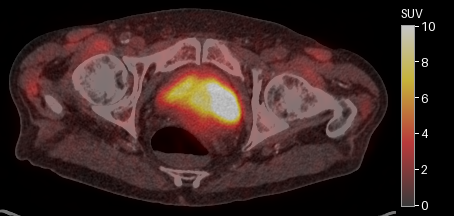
FDG PET/CT, axial view; PET fused with CT.
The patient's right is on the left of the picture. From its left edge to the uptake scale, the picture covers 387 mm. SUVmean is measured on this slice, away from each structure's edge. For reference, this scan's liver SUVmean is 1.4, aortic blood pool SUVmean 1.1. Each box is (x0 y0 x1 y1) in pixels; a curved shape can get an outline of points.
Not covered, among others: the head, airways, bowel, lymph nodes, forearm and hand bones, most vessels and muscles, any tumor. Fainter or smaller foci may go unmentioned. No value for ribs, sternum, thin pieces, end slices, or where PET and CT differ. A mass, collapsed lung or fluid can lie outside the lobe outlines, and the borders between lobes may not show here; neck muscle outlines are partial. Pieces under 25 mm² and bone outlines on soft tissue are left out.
Pelvic level.
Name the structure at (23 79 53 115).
Right gluteus medius, SUVmean about 1.8.
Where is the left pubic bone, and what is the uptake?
At (203 39 242 76); SUVmean about 1.5.
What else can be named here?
Left gluteus maximus: (211 143 341 189); SUVmean about 0.6
Left iliopsoas: (290 56 321 82); SUVmean about 1.8
Left femoral vein: (262 48 275 61)
Urinary bladder: (158 70 243 131); peak over SUV 10, where the scale ends
Right femoral artery: (120 33 128 42)
Sacrum: (166 168 207 187)
Right iliopsoas: (83 34 115 49); SUVmean about 2.2
Left femoral artery: (276 46 287 58)
Right hip bone: outline 183,39 195,39 199,43 198,62 186,62 162,72 149,70 145,74 133,114 135,136 92,109 96,103 111,102 133,90 134,74 123,57 152,56; SUVmean about 1.1
Left femur: (264 72 356 137); SUVmean about 0.8
Left hip bone around the acetabulum: outline 253,70 261,70 259,99 285,119 287,127 246,150 253,129; SUVmean about 1.1
Right femoral vein: (131 37 144 47)
Right gluteus maximus: outline 42,120 55,123 63,133 84,134 138,157 159,171 164,180 162,186 149,189 54,155 40,141 37,126; SUVmean about 0.8
Right femur: (71 54 128 105) and (45 94 61 113); SUVmean about 0.6